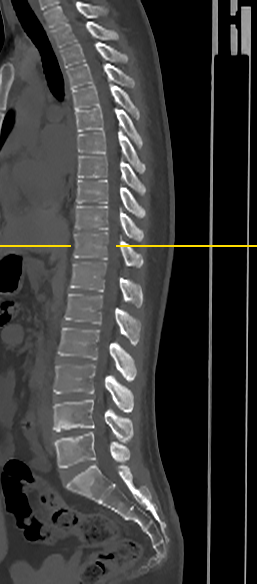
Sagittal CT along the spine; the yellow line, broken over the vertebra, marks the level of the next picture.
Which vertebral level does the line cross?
The slice is at T11.
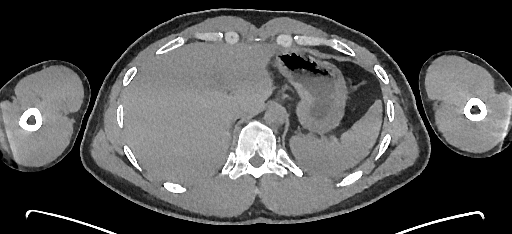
Axial CT, soft-tissue window.
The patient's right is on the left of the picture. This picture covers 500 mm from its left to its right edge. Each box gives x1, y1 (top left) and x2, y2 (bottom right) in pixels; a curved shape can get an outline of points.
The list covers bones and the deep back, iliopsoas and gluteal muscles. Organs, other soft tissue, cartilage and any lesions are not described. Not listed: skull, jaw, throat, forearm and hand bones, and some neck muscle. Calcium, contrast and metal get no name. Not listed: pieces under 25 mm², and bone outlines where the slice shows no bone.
On this slice:
T11 vertebra: x1=230 y1=122 x2=286 y2=178
Left 6th rib: x1=334 y1=40 x2=353 y2=54
Left 7th rib: x1=374 y1=65 x2=388 y2=82
Left 8th rib: x1=388 y1=100 x2=393 y2=121
Left 9th rib: x1=375 y1=134 x2=390 y2=158
Left 10th rib: x1=337 y1=171 x2=362 y2=185
Left 11th rib: x1=277 y1=150 x2=302 y2=176
Right 6th rib: x1=157 y1=37 x2=182 y2=53
Right 7th rib: x1=123 y1=68 x2=136 y2=84
Right 8th rib: x1=117 y1=105 x2=122 y2=125
Right 9th rib: x1=124 y1=146 x2=140 y2=170
Right 10th rib: x1=163 y1=183 x2=185 y2=191
Right 11th rib: x1=222 y1=153 x2=236 y2=173
Left humerus: x1=464 y1=97 x2=487 y2=121
Right humerus: x1=18 y1=108 x2=42 y2=130
Left deep back muscles: x1=261 y1=176 x2=330 y2=210
Right deep back muscles: x1=194 y1=176 x2=253 y2=210